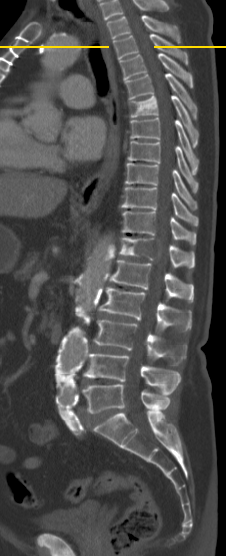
Sagittal CT along the spine; the yellow line, broken over the vertebra, marks the level of the next picture.
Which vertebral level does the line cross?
The line crosses the T3 vertebral body.
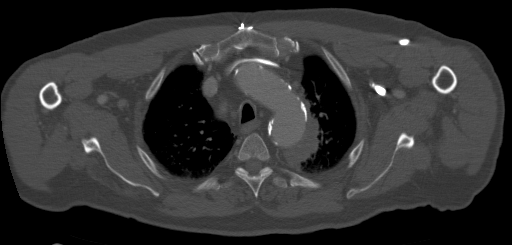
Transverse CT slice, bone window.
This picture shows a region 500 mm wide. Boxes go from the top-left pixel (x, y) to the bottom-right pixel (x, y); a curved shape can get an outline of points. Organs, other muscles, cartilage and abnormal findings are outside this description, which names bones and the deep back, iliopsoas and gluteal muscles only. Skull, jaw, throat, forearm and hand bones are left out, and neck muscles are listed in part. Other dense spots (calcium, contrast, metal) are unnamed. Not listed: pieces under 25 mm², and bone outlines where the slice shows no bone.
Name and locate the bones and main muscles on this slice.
On this slice:
T3 vertebra: (238, 134) to (270, 160) and outline (235, 171) (247, 174) (249, 177) (257, 177) (264, 172) (271, 171) (260, 183) (257, 196) (252, 191) (251, 186) (241, 179)
Part of T4: (272, 177) to (287, 187) and (221, 181) to (233, 187) and (260, 167) to (270, 173) and (237, 167) to (247, 173)
Left 1st rib: (291, 40) to (297, 50)
Left 2nd rib: (321, 47) to (350, 83)
Left 3rd rib: (349, 138) to (364, 166)
Left 4th rib: (290, 174) to (320, 187)
Right 1st rib: (192, 46) to (202, 63)
Right 2nd rib: (146, 67) to (165, 97)
Right 3rd rib: (137, 146) to (160, 177)
Right 4th rib: (194, 177) to (218, 190)
Sternum: (216, 24) to (278, 58)
Left humerus: (432, 65) to (457, 94)
Right humerus: (39, 81) to (61, 109)
Left scapula: outline (403, 131) (413, 135) (412, 146) (409, 149) (400, 149) (391, 165) (376, 181) (349, 197) (347, 194) (351, 189) (367, 186) (386, 168)
Right scapula: outline (90, 136) (97, 139) (113, 169) (132, 182) (154, 189) (158, 194) (155, 195) (145, 187) (132, 185) (122, 179) (108, 167) (97, 151) (87, 152) (82, 139)
Left deep back muscles: (261, 183) to (294, 207)
Right deep back muscles: (215, 183) to (251, 207)